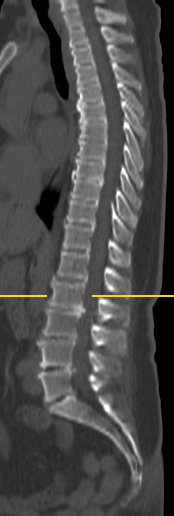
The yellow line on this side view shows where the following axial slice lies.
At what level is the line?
The line runs through the body of L2.
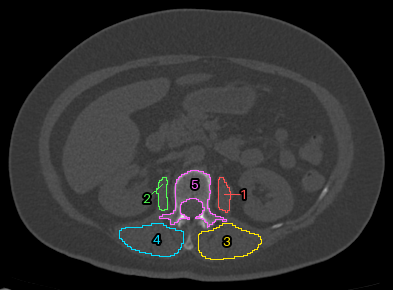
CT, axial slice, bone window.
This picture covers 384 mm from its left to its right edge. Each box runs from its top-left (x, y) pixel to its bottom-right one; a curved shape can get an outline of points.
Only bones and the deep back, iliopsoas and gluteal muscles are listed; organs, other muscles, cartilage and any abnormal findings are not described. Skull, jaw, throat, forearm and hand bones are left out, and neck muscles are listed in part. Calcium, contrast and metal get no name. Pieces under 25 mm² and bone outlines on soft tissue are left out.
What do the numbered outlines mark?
1: left psoas
2: right psoas
3: left deep back muscles
4: right deep back muscles
5: L2 vertebra
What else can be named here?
Part of L1: (184, 237) to (192, 249)
Left 11th rib: (319, 187) to (326, 198)
Left 12th rib: (273, 223) to (281, 227)